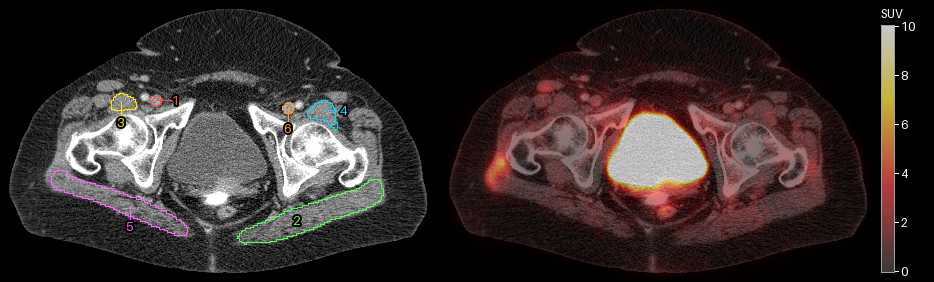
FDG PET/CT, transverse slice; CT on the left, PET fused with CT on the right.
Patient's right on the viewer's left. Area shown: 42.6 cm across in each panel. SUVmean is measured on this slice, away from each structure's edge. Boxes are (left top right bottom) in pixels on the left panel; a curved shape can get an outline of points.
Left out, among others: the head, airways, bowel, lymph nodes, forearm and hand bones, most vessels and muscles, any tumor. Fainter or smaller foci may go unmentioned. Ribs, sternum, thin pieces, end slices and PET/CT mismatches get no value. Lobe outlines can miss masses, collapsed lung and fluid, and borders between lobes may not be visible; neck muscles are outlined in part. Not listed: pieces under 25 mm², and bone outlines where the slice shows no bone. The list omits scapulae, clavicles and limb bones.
Pelvis.
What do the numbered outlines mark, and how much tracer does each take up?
1: right iliac or femoral vein
2: left gluteus maximus, mean SUV 1.0
3: right iliopsoas muscle, mean SUV 1.4
4: left iliopsoas muscle, mean SUV 1.2
5: right gluteus maximus, mean SUV 0.9
6: left iliac or femoral vein
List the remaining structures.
Left iliac or femoral artery: (294 100 303 109)
Right iliac or femoral artery: (140 93 149 101)
Left pelvic bone: outline 248,105 255,105 284,122 295,123 293,133 288,133 284,140 284,152 317,166 318,172 302,182 292,195 285,196 282,192 284,173 276,143 267,133 254,127; mean SUV 1.5
Right pelvic bone: outline 187,102 193,102 193,105 186,124 164,134 160,152 153,163 152,182 147,187 139,186 122,159 153,147 154,131 145,121 145,116 173,110; mean SUV 1.4
There is a focus of increased uptake in the pelvis, right of the midline, next to the right gluteus maximus (SUV up to 6.3 here), at (49 157 65 181).
There is increased uptake at (166 111 268 192) (peak above the display maximum of SUV 10).